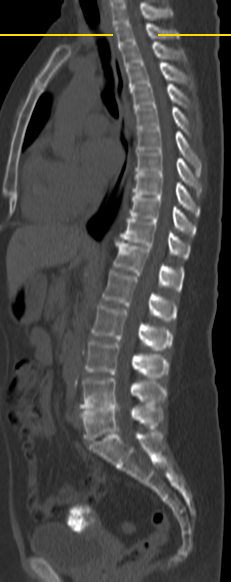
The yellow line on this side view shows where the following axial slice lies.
Level: T2.
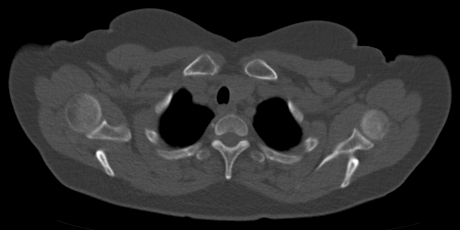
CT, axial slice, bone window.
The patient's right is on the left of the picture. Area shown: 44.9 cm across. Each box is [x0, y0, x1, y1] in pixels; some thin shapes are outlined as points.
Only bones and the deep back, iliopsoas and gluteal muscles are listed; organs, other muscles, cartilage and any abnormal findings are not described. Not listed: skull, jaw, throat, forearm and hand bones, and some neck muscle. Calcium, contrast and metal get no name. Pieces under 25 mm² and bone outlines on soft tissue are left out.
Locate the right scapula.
Outline 102,118 109,125 122,125 130,132 127,141 112,142 107,146 112,176 96,157 101,141 83,133.
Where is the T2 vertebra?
Outline 216,140 228,148 232,148 239,141 249,143 249,147 242,150 232,161 230,177 225,177 224,157 211,145 and [215, 114, 247, 136].
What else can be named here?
Right deep back muscles: [195, 154, 223, 177]
Left clavicle: [245, 59, 276, 79]
Right humerus: [66, 94, 101, 132]
Right clavicle: [183, 54, 217, 75]
Left 3rd rib: [259, 144, 300, 162]
Left 2nd rib: [305, 138, 317, 151]
Left 1st rib: [288, 101, 301, 122]
Part of T3: [251, 151, 263, 160] and [198, 149, 209, 157]
Right 1st rib: [156, 92, 172, 113]
Left humerus: [359, 110, 387, 140]
Left deep back muscles: [235, 155, 263, 179]
Right 2nd rib: [145, 129, 157, 143]
Left scapula: outline 357,126 374,143 370,148 356,152 358,165 348,183 341,187 346,160 340,157 320,165
Right 3rd rib: [158, 143, 201, 157]